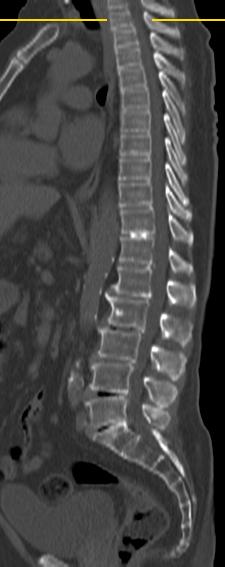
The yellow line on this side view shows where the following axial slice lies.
Level: T2.
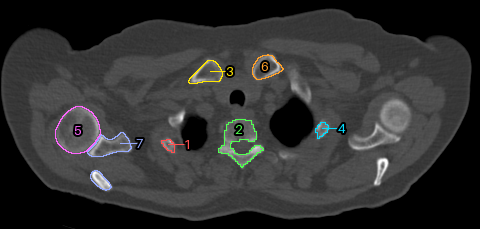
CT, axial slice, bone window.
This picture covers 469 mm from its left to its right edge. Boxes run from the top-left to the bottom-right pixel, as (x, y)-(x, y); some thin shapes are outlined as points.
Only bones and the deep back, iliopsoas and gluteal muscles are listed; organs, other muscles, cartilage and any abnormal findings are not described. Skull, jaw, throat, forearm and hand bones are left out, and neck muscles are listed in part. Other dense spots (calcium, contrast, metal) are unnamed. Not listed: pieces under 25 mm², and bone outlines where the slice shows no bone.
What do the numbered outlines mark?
1: right rib 2
2: T2
3: right clavicle
4: left rib 2
5: right humerus
6: left clavicle
7: right scapula
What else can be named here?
Part of T3: (269, 156)-(276, 161)
Left rib 1: (291, 73)-(310, 103)
Left rib 3: (280, 153)-(294, 158)
Right rib 1: (169, 111)-(183, 126)
Left humerus: (376, 96)-(411, 136)
Left scapula: (349, 122)-(400, 150) and (374, 156)-(389, 184)
Left paraspinal muscles: (248, 159)-(279, 186)
Right paraspinal muscles: (203, 157)-(236, 186)